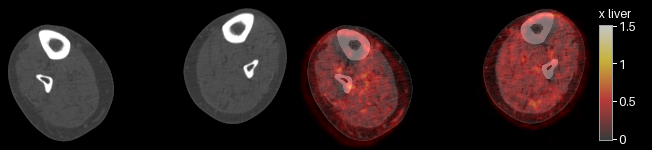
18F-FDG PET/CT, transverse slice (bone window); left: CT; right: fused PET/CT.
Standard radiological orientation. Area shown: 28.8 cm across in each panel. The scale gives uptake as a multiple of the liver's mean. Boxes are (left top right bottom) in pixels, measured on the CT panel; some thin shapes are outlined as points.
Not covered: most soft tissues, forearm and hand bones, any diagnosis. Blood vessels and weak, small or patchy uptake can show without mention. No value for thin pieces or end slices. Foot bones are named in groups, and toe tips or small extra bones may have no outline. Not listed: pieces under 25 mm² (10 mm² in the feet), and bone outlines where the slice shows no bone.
The slice passes through the lower legs.
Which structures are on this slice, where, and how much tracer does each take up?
| Structure | Location | Uptake |
|---|---|---|
| left fibula | (243 59 258 78) | - |
| right fibula | (36 73 52 93) | - |
| left tibia | (221 12 254 44) | mean uptake 0.1 times the liver's |
| right tibia | (38 29 70 61) | mean uptake 0.2 times the liver's |